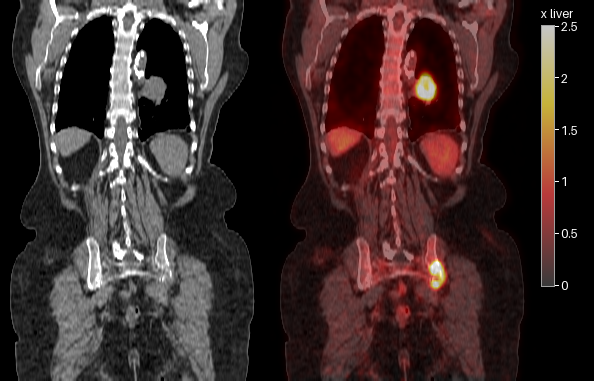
PET/CT with FDG, coronal view; CT on the left, PET fused with CT on the right.
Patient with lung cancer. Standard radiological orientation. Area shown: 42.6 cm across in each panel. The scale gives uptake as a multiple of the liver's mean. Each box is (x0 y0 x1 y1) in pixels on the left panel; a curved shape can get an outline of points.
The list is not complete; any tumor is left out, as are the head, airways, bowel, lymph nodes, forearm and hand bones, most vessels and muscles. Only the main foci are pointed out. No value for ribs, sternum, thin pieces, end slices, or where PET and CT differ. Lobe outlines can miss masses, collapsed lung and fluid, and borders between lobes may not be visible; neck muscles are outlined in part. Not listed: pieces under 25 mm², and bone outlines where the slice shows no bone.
The plane lies in the back part of the trunk.
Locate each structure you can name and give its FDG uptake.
The liver is at (56 128 90 155), mean uptake on this slice 1.0 times the whole liver's mean. The left lower lobe is at (138 78 190 140) and (145 69 152 77), mean uptake 0.3 times the liver's. The right lower lobe is at (55 59 110 136), mean uptake 0.3 times the liver's. Left upper lobe, (137 19 186 80), mean uptake 0.2 times the liver's. The right upper lobe is at (67 16 113 65), mean uptake 0.2 times the liver's. The spleen is at (150 134 187 177), mean uptake 0.9 times the liver's. Aorta: (136 56 145 77) and (144 81 146 90). The left deep back muscles are at (127 169 162 246) and (134 0 148 8), mean uptake 0.3 times the liver's. The right deep back muscles are at (88 184 122 246) and (108 0 124 5), mean uptake 0.3 times the liver's. Left gluteus maximus, (168 253 212 377), mean uptake 0.2 times the liver's. Right gluteus maximus (51 269 98 380): mean uptake 0.3 times the liver's. The left gluteus medius is at (167 240 180 264). Right gluteus medius, (73 240 88 274), mean uptake 0.3 times the liver's. The left ilium is at (155 234 170 280), mean uptake 0.7 times the liver's away from the focus. Right ilium, (86 237 100 289), mean uptake 0.6 times the liver's. The sacrum is at (100 250 161 283) and (114 250 126 258), mean uptake 0.6 times the liver's. The left clavicle is at (190 0 206 8). The left humerus is at (217 3 221 8). The left scapula is at outline 192,22 198,22 198,24 199,25 200,24 200,22 206,22 206,24 207,25 207,30 206,31 206,43 207,44 207,61 206,62 206,74 207,75 207,83 206,84 206,86 202,86 202,84 204,84 205,83 205,75 204,74 204,72 205,71 205,66 206,65 206,53 207,52 207,47 206,46 205,41 204,40 204,37 203,36 202,36 201,31 200,30 198,30 198,28 197,27 193,27 and (207 0 222 5). The right scapula is at outline 49,0 54,0 59,16 77,16 77,18 70,18 69,21 60,21 52,31 52,40 47,47 46,61 39,69 39,86 37,86 37,69 40,62 45,58 48,41 51,40 51,31 53,25 56,24. Vertebrae (parts of 17 levels) (122 3 135 11) and (108 6 124 18) and (134 9 149 21) and (118 19 137 36) and (116 37 133 49) and (114 47 130 58) and (111 59 129 71) and (110 72 130 83) and (111 84 132 96) and (110 97 131 111) and (111 112 131 127) and (110 128 113 136) and (128 128 131 136) and (109 144 117 168) and (124 144 132 168) and (106 159 113 171) and (130 166 133 171) and (117 169 125 183) and (100 172 103 174) and (122 187 125 199) and (122 206 125 218) and (124 222 129 233) and (125 237 129 246): mean uptake 0.8 times the liver's. Right ribs: (87 6 107 18) and (113 19 117 27) and (71 28 77 36) and (114 31 116 36) and (66 44 70 52) and (61 56 65 65) and (56 72 61 80) and (54 84 58 93) and (53 103 56 115) and (108 112 109 118) and (51 125 54 133) and (105 128 109 136) and (51 144 55 152) and (102 150 106 158) and (56 166 60 174) and (72 184 76 189). Left ribs: (149 12 174 24) and (140 22 143 27) and (179 31 184 36) and (136 34 137 40) and (184 44 188 49) and (186 56 190 61) and (188 69 192 77) and (188 84 192 93) and (188 100 192 108) and (132 112 135 118) and (191 122 195 130) and (133 131 137 136) and (192 141 196 152) and (138 156 154 174) and (187 166 191 174).
Focal uptake at the edge of the left ilium, at (160 262 173 280): peak above 2.5 times the liver's mean, the top of the scale. A focus of increased uptake lies in the chest, left of the midline, next to the left lower lobe and the left upper lobe, at (146 72 166 99); peak above 2.5 times the liver's mean, the top of the scale.
There is increased uptake at (163 281 169 286) (peak above 2.5 times the liver's mean, the top of the scale).